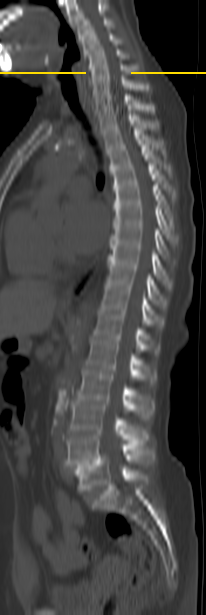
The yellow line on this side view shows where the following axial slice lies.
Level: C6.
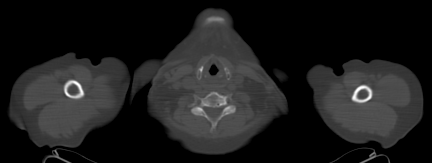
CT, axial slice, bone window.
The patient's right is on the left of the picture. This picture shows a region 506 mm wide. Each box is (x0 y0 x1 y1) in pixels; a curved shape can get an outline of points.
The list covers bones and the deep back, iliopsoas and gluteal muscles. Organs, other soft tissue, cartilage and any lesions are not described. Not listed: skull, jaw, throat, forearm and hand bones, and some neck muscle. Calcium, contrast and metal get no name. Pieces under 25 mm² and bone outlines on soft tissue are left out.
[{"structure": "C6 vertebra", "location": "outline 211,92 222,96 231,93 230,98 235,105 235,111 222,116 212,130 211,122 202,115 194,114 191,111 195,107 193,105 188,106 195,102 195,95 203,98"}, {"structure": "left humerus", "location": "(352 85 373 103)"}, {"structure": "right humerus", "location": "(63 80 83 99)"}, {"structure": "left deep back muscles (part)", "location": "(219 117 238 133)"}, {"structure": "right deep back muscles (part)", "location": "(185 117 206 132)"}]